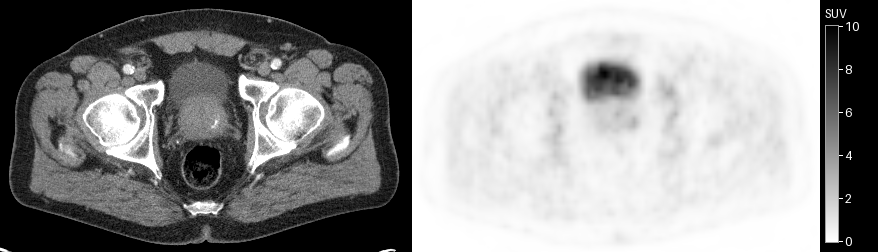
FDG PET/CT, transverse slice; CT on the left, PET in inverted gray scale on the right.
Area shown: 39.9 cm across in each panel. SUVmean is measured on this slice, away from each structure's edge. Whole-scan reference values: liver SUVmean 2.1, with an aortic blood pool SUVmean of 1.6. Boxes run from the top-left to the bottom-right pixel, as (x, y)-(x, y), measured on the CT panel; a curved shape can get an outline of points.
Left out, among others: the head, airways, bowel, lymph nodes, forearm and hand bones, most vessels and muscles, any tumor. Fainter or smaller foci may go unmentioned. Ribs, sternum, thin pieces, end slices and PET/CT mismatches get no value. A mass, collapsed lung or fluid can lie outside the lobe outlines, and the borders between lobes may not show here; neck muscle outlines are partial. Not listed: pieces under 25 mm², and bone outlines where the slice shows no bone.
The slice passes through the pelvis.
Outlined structures:
Bladder: (169, 61)-(228, 107); SUV up to 9.9 here
Left femoral artery: (270, 58)-(281, 68)
Right external iliac or femoral artery: (122, 65)-(134, 73)
Left external iliac or femoral vein: (258, 62)-(271, 74)
Right external iliac or femoral vein: (133, 68)-(146, 81)
Left gluteus maximus: (232, 149)-(375, 221); mean SUV 0.7
Right gluteus maximus: (35, 160)-(175, 224); mean SUV 0.7
Right gluteus medius: (30, 97)-(69, 159); mean SUV 0.8
Left gluteus minimus: (335, 105)-(338, 119)
Right gluteus minimus: (61, 114)-(75, 147)
Left iliopsoas muscle: (284, 58)-(318, 84); mean SUV 0.8
Right iliopsoas muscle: (87, 63)-(120, 87); mean SUV 0.9
Left pelvic bone around the acetabulum: outline (239, 75) (277, 85) (277, 90) (261, 103) (261, 122) (265, 126) (268, 123) (276, 134) (289, 138) (295, 145) (286, 153) (269, 157) (252, 171) (249, 162) (255, 148) (253, 108) (239, 93); mean SUV 1.5
Right pelvic bone around the acetabulum: (107, 82)-(164, 173); mean SUV 1.4
Coccyx or lowest sacrum: (187, 202)-(221, 214)
Left femur: (265, 87)-(325, 142) and (327, 134)-(349, 157); mean SUV 0.6
Right femur: (82, 93)-(140, 147) and (60, 143)-(75, 158); mean SUV 0.5